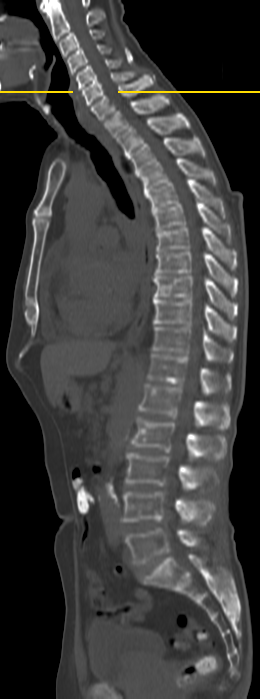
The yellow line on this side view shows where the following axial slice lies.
The slice is at C6.
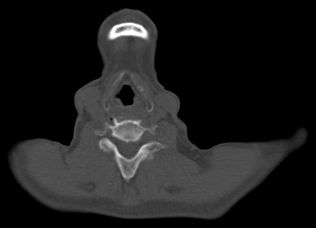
Transverse CT slice, bone window.
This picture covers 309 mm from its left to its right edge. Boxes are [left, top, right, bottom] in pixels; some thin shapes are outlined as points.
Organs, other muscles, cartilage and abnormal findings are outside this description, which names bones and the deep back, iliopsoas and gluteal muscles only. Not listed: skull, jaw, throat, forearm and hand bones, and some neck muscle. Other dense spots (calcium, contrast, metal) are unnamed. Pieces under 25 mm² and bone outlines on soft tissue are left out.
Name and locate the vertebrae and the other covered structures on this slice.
C6 at [94, 118, 156, 141]. Part of C7: outline 102,137 109,139 117,152 127,159 151,141 160,142 164,147 153,152 152,158 139,161 127,181 114,160 113,151 99,147. The left paraspinal muscles (part) are at [135, 163, 163, 196]. The right paraspinal muscles (part) are at [90, 160, 119, 193].